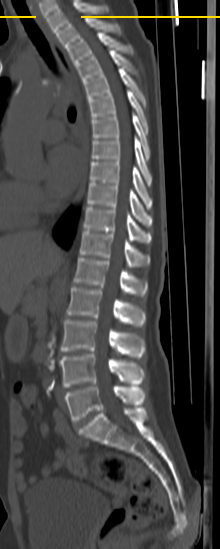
Sagittal CT along the spine; the yellow line, broken over the vertebra, marks the level of the next picture.
The line crosses the T1 vertebral body.
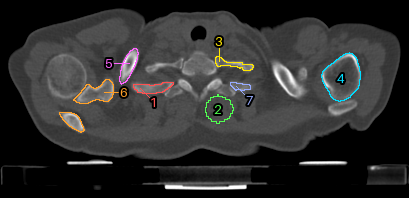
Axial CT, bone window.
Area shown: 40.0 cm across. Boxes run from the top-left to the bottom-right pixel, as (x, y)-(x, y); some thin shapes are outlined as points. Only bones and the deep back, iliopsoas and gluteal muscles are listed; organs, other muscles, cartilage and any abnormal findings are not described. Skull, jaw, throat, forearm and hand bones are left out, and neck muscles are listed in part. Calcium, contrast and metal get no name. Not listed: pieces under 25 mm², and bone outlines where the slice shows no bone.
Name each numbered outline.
1: right rib 2
2: left paraspinal muscles
3: left rib 1
4: left humerus
5: right clavicle
6: right scapula
7: left rib 2
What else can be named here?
Part of C7: (193, 51)-(204, 53)
T1: (182, 57)-(216, 75) and (200, 87)-(215, 98)
Part of T2: (208, 79)-(235, 95) and (165, 79)-(190, 96)
Right rib 1: (146, 59)-(182, 72)
Left clavicle: (272, 60)-(310, 98)
Right humerus: (47, 54)-(86, 99)
Left scapula: (329, 98)-(355, 115) and (295, 68)-(305, 83)
Right paraspinal muscles: (166, 96)-(193, 123)